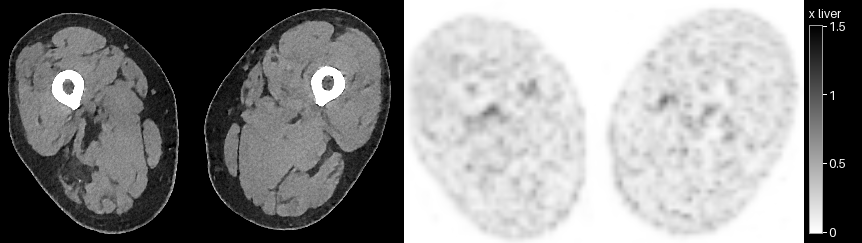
FDG PET/CT, axial slice; CT on the left, PET in inverted gray scale on the right.
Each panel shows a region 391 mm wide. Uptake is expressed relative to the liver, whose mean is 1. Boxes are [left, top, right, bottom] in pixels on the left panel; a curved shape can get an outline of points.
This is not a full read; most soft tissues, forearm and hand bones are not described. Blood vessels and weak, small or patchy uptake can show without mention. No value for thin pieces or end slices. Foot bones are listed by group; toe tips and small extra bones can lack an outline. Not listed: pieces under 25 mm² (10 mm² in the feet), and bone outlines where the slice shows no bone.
Thighs.
| Structure | Location | Uptake |
|---|---|---|
| left femur | [312, 65, 345, 104] | about 0.2 x liver |
| right femur | [51, 68, 84, 109] | about 0.2 x liver |